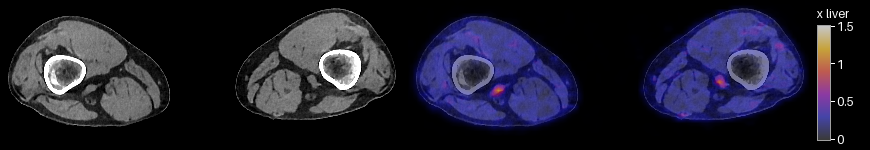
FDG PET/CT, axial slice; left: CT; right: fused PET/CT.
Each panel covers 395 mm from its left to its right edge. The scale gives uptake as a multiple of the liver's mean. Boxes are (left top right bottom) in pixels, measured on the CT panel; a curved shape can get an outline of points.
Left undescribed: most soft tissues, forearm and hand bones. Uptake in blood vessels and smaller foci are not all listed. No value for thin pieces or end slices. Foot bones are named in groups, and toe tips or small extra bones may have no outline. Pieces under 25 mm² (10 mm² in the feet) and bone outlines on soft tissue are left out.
Thighs.
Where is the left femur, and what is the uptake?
At (318 49 360 89); mean uptake 0.1 times the liver's.
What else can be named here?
Right femur: (43 53 86 94); mean uptake 0.1 times the liver's